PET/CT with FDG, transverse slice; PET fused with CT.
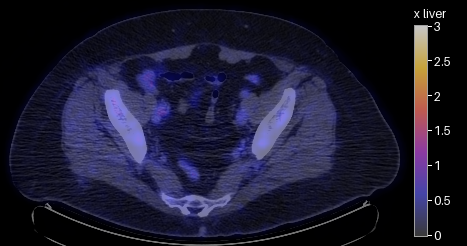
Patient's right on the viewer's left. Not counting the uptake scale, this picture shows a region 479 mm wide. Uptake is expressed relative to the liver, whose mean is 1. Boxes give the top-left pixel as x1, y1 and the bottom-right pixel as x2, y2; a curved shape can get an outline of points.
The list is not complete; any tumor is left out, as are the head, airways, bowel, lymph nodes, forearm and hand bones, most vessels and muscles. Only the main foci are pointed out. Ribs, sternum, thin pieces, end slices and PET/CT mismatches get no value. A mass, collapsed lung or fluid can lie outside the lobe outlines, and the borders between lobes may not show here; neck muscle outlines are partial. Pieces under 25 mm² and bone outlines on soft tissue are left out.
The slice passes through the pelvis.
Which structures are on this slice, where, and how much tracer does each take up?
Structures:
- Left external iliac artery: x1=240 y1=91 x2=245 y2=96
- Right external iliac artery: x1=158 y1=105 x2=162 y2=111
- Left external iliac vein: x1=236 y1=111 x2=246 y2=124
- Right external iliac vein: x1=152 y1=110 x2=160 y2=122
- Left gluteus maximus: outline 321,150 326,151 329,157 329,164 323,171 275,186 239,208 230,205 231,200 241,190 272,167; mean uptake 0.2 times the liver's
- Right gluteus maximus: outline 71,149 94,155 125,169 156,193 161,206 154,207 106,182 78,173 68,160; mean uptake 0.3 times the liver's
- Left gluteus medius: x1=272 y1=91 x2=332 y2=161; mean uptake 0.2 times the liver's
- Right gluteus medius: x1=64 y1=93 x2=121 y2=160; mean uptake 0.3 times the liver's
- Left gluteus minimus: outline 304,90 314,92 312,100 300,122 281,139 283,130 295,112 298,97; mean uptake 0.2 times the liver's
- Right gluteus minimus: outline 89,88 98,93 107,117 124,142 125,150 112,140 95,117 87,94; mean uptake 0.3 times the liver's
- Left iliopsoas: x1=240 y1=72 x2=298 y2=122; mean uptake 0.2 times the liver's
- Right iliopsoas: outline 103,75 123,83 139,95 153,98 154,109 144,122 138,122 120,96 102,83 100,78; mean uptake 0.3 times the liver's
- Left ilium: x1=252 y1=88 x2=295 y2=158; mean uptake 0.4 times the liver's
- Right ilium: x1=105 y1=90 x2=145 y2=162; mean uptake 0.5 times the liver's
- Sacrum: x1=161 y1=194 x2=230 y2=216; mean uptake 0.4 times the liver's